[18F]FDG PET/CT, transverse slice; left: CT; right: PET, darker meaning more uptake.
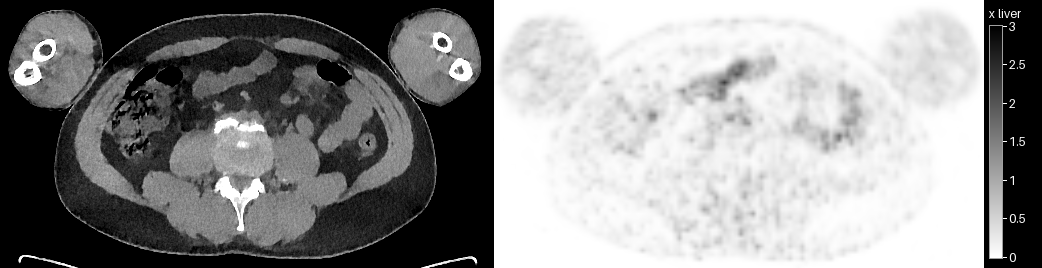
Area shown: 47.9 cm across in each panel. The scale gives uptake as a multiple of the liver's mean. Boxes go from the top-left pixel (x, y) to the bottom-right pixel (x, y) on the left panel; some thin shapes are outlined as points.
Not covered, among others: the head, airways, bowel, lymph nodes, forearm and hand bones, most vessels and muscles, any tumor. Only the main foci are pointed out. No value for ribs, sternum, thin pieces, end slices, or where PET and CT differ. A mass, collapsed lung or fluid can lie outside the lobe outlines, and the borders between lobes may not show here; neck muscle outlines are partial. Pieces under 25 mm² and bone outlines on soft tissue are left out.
Abdominal level.
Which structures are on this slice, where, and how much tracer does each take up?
[{"structure": "right common iliac artery", "location": "(239, 111) to (247, 118)"}, {"structure": "left deep back muscles", "location": "(247, 190) to (312, 242)", "uptake": "mean uptake 0.3 times the liver's"}, {"structure": "right deep back muscles", "location": "(168, 191) to (233, 239)", "uptake": "mean uptake 0.3 times the liver's"}, {"structure": "left psoas", "location": "(276, 133) to (316, 178)", "uptake": "mean uptake 0.2 times the liver's"}, {"structure": "right psoas", "location": "(171, 131) to (210, 175)", "uptake": "mean uptake 0.2 times the liver's"}, {"structure": "vertebrae (parts of two levels)", "location": "(238, 124) to (262, 130) and (232, 141) to (253, 149) and (214, 176) to (228, 192) and (251, 178) to (265, 193) and outline (225, 185) (230, 185) (238, 194) (251, 187) (259, 193) (257, 198) (244, 205) (242, 230) (237, 230) (237, 213) (231, 201) (220, 195)", "uptake": "mean uptake 0.3 times the liver's"}]